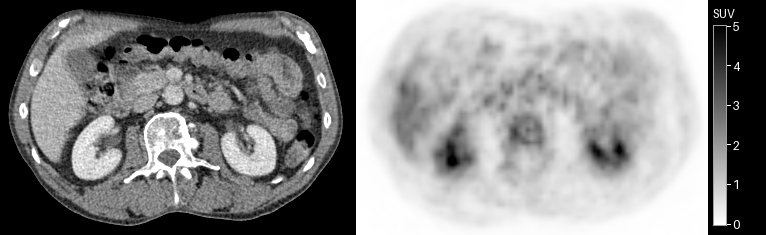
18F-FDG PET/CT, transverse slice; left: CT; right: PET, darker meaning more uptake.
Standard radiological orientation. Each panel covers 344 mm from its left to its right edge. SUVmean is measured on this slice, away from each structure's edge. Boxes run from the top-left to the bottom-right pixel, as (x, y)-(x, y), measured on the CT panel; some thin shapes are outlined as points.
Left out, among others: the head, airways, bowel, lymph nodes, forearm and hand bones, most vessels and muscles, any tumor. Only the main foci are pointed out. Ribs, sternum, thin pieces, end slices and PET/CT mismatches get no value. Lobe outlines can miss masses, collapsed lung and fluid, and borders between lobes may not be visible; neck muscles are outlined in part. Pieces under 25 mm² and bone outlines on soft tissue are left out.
The slice passes through the abdomen.
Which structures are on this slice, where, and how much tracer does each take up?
Gallbladder (64, 49)-(96, 81): SUVmean 1.3. Left kidney, (221, 126)-(276, 175), SUVmean 3.0. Right kidney (72, 115)-(120, 178): SUVmean 2.8. Liver (31, 30)-(111, 161): SUVmean 2.2. Pancreas (126, 70)-(168, 97): SUVmean 1.6. Aorta (163, 86)-(182, 105): SUVmean 1.9. Inferior vena cava, (134, 93)-(157, 112), SUVmean 1.9. Left deep back muscles (181, 172)-(262, 209): SUVmean 0.6. Right deep back muscles (84, 179)-(170, 214): SUVmean 0.7. Left psoas (200, 124)-(220, 161): SUVmean 0.5. Right psoas, (126, 129)-(142, 165), SUVmean 0.6. Vertebrae (parts of two levels) outline (163, 113) (176, 113) (183, 119) (193, 141) (188, 147) (192, 156) (219, 168) (177, 165) (173, 177) (167, 169) (158, 168) (124, 182) (148, 163) (144, 127) (154, 116) and (181, 169)-(190, 177) and (157, 172)-(162, 177): SUVmean 2.5. Right ribs at (31, 66)-(37, 74) and (20, 102)-(26, 117) and (32, 149)-(39, 161). Left ribs at (317, 73)-(325, 86) and (325, 113)-(330, 126) and (305, 158)-(313, 169) and (272, 178)-(282, 182).
On PET there is increased uptake at (236, 144)-(247, 157) and (258, 143)-(267, 156), in or next to the left kidney (brightest of these: peak above SUV 5, the top of the scale). On PET there is increased uptake at (90, 143)-(102, 166), in or next to the right kidney (peak above SUV 5, the top of the scale).